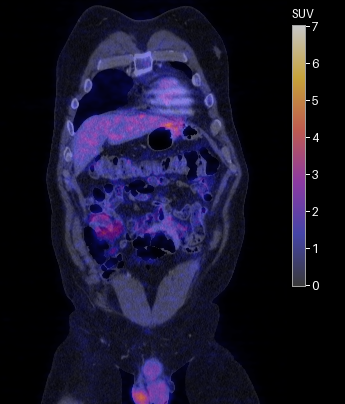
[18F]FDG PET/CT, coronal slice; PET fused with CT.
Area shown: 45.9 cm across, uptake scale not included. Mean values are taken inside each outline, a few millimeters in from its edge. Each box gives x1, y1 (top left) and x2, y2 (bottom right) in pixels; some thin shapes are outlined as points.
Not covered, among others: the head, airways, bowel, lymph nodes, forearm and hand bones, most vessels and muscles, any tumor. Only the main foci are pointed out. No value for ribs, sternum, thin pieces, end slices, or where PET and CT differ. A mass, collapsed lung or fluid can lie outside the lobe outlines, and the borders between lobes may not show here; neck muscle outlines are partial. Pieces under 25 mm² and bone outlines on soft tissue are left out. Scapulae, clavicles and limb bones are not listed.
The plane lies in the front part of the trunk.
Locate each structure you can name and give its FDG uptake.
The liver is at x1=72 y1=113 x2=175 y2=173, SUVmean 2.0. Right middle lobe x1=74 y1=69 x2=131 y2=128: SUVmean 0.4. Left upper lobe at x1=172 y1=62 x2=190 y2=76. Stomach x1=147 y1=124 x2=197 y2=150: SUVmean 0.5; in or next to it: peak SUV 4.3 in this picture. Right ventricle: x1=153 y1=76 x2=193 y2=113. The sternum is at x1=133 y1=51 x2=152 y2=74. The right ribs are at x1=97 y1=60 x2=100 y2=68 and x1=84 y1=79 x2=91 y2=91 and x1=71 y1=98 x2=77 y2=108 and x1=67 y1=120 x2=73 y2=134 and x1=64 y1=146 x2=71 y2=160. Left ribs at x1=192 y1=73 x2=199 y2=83 and x1=205 y1=94 x2=212 y2=105 and x1=216 y1=119 x2=219 y2=125.